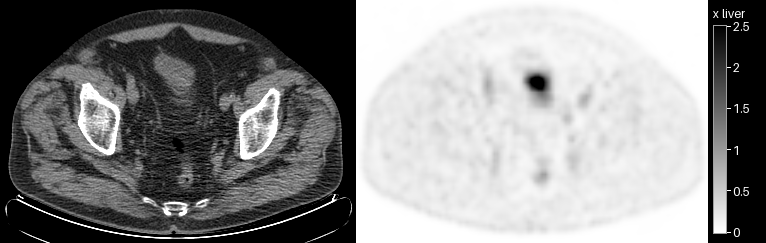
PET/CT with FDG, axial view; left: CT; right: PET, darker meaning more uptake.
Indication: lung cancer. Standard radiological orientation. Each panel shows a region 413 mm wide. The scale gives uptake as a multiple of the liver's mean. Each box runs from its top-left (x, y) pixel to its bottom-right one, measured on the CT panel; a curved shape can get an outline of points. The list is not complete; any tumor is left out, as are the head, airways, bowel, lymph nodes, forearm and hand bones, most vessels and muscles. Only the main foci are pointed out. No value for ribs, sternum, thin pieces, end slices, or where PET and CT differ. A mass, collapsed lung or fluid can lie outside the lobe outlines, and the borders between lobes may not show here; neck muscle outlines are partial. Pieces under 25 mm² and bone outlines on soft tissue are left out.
Pelvic level.
Bladder, (156, 57) to (192, 88), peak above the display maximum of 2.5 x liver. Left external iliac artery: (230, 92) to (234, 100). Right external iliac artery at (127, 75) to (133, 87). Left external iliac vein at (220, 95) to (231, 110). The right external iliac vein is at (126, 86) to (138, 104). Left gluteus maximus, (208, 163) to (318, 215), about 0.2 x liver. The right gluteus maximus is at (33, 161) to (146, 216), about 0.2 x liver. Left gluteus medius (281, 101) to (331, 165): about 0.2 x liver. Right gluteus medius, (25, 102) to (64, 159), about 0.2 x liver. The left gluteus minimus is at outline (294, 94) (302, 100) (297, 126) (281, 148) (268, 155) (267, 150) (283, 125) (289, 99), about 0.2 x liver. Right gluteus minimus outline (56, 91) (63, 95) (70, 118) (87, 142) (88, 148) (75, 145) (54, 118) (50, 100): about 0.2 x liver. Left iliopsoas muscle, (233, 71) to (292, 114), about 0.2 x liver. The right iliopsoas muscle is at (65, 67) to (123, 104), about 0.3 x liver. Left iliac bone, (239, 89) to (279, 158), about 0.2 x liver. The right iliac bone is at (78, 83) to (119, 154), about 0.2 x liver. The sacrum is at (162, 202) to (187, 215) and (196, 199) to (207, 207) and (143, 198) to (155, 204).
Increased uptake in or close to the bladder lies at (173, 76) to (188, 90); peak above the display maximum of 2.5 x liver.